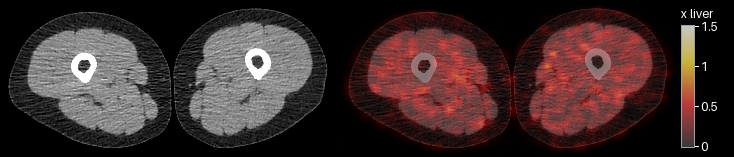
PET/CT with FDG, axial view; left: CT; right: fused PET/CT.
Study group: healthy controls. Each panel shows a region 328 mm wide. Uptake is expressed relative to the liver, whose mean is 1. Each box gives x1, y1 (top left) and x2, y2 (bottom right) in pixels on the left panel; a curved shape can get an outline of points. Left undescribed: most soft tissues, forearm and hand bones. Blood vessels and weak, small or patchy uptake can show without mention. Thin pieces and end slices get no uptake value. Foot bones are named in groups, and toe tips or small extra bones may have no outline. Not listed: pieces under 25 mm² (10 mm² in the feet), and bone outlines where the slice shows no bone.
Thigh level.
Structures:
Left femur: x1=245 y1=48 x2=270 y2=79; mean uptake 0.1 times the liver's
Right femur: x1=71 y1=52 x2=96 y2=82; mean uptake 0.1 times the liver's